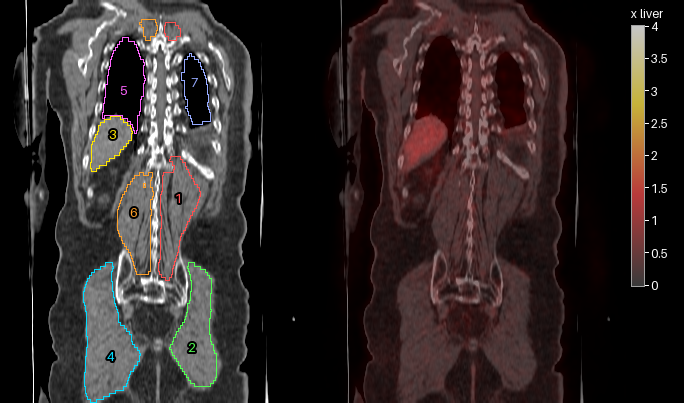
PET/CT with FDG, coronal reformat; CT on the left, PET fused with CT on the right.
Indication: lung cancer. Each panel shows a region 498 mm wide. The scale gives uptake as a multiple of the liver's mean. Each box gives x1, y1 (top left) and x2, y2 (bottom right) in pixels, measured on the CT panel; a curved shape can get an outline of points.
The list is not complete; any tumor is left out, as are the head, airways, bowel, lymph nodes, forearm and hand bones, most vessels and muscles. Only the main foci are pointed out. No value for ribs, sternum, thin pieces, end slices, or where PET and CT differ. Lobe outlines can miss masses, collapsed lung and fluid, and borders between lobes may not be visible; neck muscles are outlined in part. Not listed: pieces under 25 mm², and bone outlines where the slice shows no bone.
The plane lies in the back part of the trunk.
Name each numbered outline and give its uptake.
1: left deep back muscles, mean uptake 0.3 times the liver's
2: left gluteus maximus, mean uptake 0.2 times the liver's
3: liver, mean uptake on this slice 0.9 times the whole liver's mean
4: right gluteus maximus, mean uptake 0.3 times the liver's
5: right lower lobe, mean uptake 0.3 times the liver's
6: right deep back muscles, mean uptake 0.3 times the liver's
7: left lower lobe, mean uptake 0.4 times the liver's
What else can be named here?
Left ilium: x1=175 y1=256 x2=187 y2=302; mean uptake 0.2 times the liver's
Right ilium: x1=116 y1=250 x2=131 y2=302; mean uptake 0.3 times the liver's
Sacrum: x1=121 y1=272 x2=184 y2=305; mean uptake 0.3 times the liver's
Left scapula: outline 209,44 211,44 212,47 215,47 216,50 220,50 224,74 227,75 230,81 229,86 227,86 225,83 225,78 222,71 222,62 220,61 217,53 213,52
Right scapula: outline 108,6 114,6 115,9 118,9 118,18 108,27 102,27 95,40 90,44 92,55 86,62 86,71 83,74 80,71 78,62 79,59 89,55 90,37 94,36 97,28 103,22 110,22 113,16 116,15 115,9 108,8
Vertebrae (parts of 15 levels): x1=159 y1=22 x2=162 y2=30 and x1=138 y1=28 x2=142 y2=33 and x1=151 y1=34 x2=165 y2=43 and x1=161 y1=37 x2=180 y2=52 and x1=147 y1=44 x2=157 y2=52 and x1=165 y1=56 x2=169 y2=68 and x1=152 y1=59 x2=156 y2=74 and x1=151 y1=78 x2=156 y2=90 and x1=166 y1=78 x2=170 y2=86 and x1=151 y1=94 x2=156 y2=105 and x1=167 y1=94 x2=170 y2=102 and x1=151 y1=106 x2=155 y2=118 and x1=165 y1=106 x2=171 y2=121 and x1=163 y1=119 x2=173 y2=146 and x1=149 y1=122 x2=157 y2=136 and x1=146 y1=137 x2=166 y2=168 and x1=168 y1=147 x2=173 y2=155 and x1=146 y1=159 x2=150 y2=171 and x1=154 y1=172 x2=159 y2=190 and x1=153 y1=191 x2=156 y2=205 and x1=152 y1=209 x2=157 y2=224 and x1=151 y1=225 x2=156 y2=240 and x1=151 y1=241 x2=156 y2=255 and x1=153 y1=256 x2=156 y2=265; mean uptake 0.4 times the liver's
Right ribs: x1=138 y1=41 x2=144 y2=49 and x1=104 y1=44 x2=113 y2=52 and x1=146 y1=56 x2=150 y2=68 and x1=101 y1=62 x2=107 y2=71 and x1=148 y1=75 x2=151 y2=83 and x1=98 y1=81 x2=104 y2=93 and x1=147 y1=91 x2=150 y2=99 and x1=95 y1=103 x2=101 y2=115 and x1=145 y1=103 x2=149 y2=115 and x1=142 y1=122 x2=146 y2=130 and x1=89 y1=125 x2=94 y2=136 and x1=138 y1=147 x2=142 y2=155 and x1=83 y1=156 x2=87 y2=168 and x1=87 y1=187 x2=91 y2=196
Left ribs: x1=184 y1=37 x2=190 y2=43 and x1=173 y1=53 x2=180 y2=65 and x1=197 y1=53 x2=208 y2=61 and x1=171 y1=72 x2=177 y2=83 and x1=208 y1=75 x2=216 y2=86 and x1=171 y1=91 x2=178 y2=99 and x1=213 y1=97 x2=218 y2=108 and x1=173 y1=103 x2=179 y2=115 and x1=214 y1=119 x2=220 y2=133 and x1=177 y1=125 x2=184 y2=130 and x1=213 y1=141 x2=219 y2=152 and x1=182 y1=150 x2=196 y2=165 and x1=198 y1=166 x2=213 y2=177